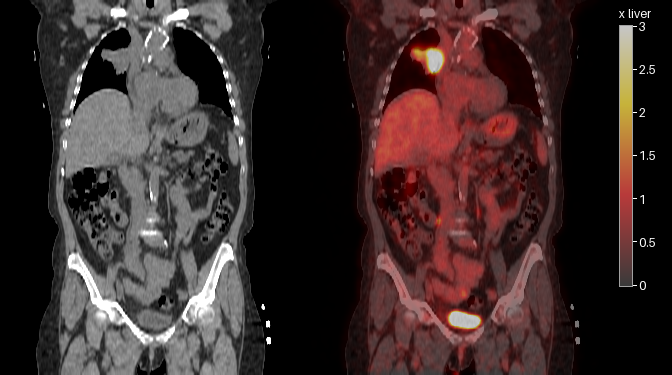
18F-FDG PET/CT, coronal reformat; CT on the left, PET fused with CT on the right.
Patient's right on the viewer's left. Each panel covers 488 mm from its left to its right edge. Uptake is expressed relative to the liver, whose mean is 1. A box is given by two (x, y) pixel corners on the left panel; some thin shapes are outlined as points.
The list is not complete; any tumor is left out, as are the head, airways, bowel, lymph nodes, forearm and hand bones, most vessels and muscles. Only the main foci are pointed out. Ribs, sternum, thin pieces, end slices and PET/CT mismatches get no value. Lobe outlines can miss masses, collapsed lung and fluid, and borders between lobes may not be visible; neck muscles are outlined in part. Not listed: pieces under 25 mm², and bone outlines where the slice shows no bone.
The plane lies in the middle of the trunk.
Anatomy and uptake:
Left adrenal gland: (166, 156)-(175, 168)
Urinary bladder: (138, 309)-(171, 327); peak above 3 times the liver's mean, the top of the scale
Liver: (65, 91)-(148, 177); mean uptake on this slice 1.0 times the whole liver's mean
Left lower lobe: (199, 87)-(231, 115); mean uptake 0.2 times the liver's
Right lower lobe: outline (99, 75) (104, 75) (105, 78) (113, 78) (114, 81) (124, 81) (126, 93) (123, 90) (116, 90) (115, 86) (102, 86) (101, 90) (92, 90) (83, 99) (80, 99) (75, 108) (75, 103) (81, 90) (82, 78) (98, 78); mean uptake 0.3 times the liver's
Right middle lobe: (83, 62)-(125, 80); mean uptake 0.3 times the liver's
Left upper lobe: (174, 28)-(225, 90); mean uptake 0.2 times the liver's
Right upper lobe: outline (119, 28) (124, 28) (127, 31) (130, 37) (128, 43) (119, 43) (118, 46) (115, 46) (114, 43) (105, 43) (101, 47) (100, 55) (102, 61) (99, 61) (98, 65) (89, 65) (87, 68) (92, 53) (102, 43) (104, 37) (107, 34) (111, 34) (112, 31) (118, 31); mean uptake 0.3 times the liver's
Pancreas: (123, 166)-(139, 186) and (176, 150)-(193, 161); mean uptake 0.7 times the liver's
Spleen: (227, 131)-(237, 165); mean uptake 0.7 times the liver's
Stomach: (162, 112)-(208, 146); mean uptake 0.8 times the liver's
Left thyroid lobe: (148, 0)-(163, 15)
Right thyroid lobe: (140, 6)-(147, 15)
Myocardium: outline (180, 75) (181, 78) (189, 78) (195, 84) (197, 91) (196, 102) (192, 108) (182, 111) (181, 115) (169, 115) (168, 111) (163, 111) (161, 103) (167, 106) (168, 109) (180, 109) (181, 106) (186, 105) (190, 96) (189, 87) (186, 83) (183, 83) (182, 80) (171, 80) (171, 78) (179, 78)
Left atrium: (138, 75)-(169, 99)
Right atrium: (129, 84)-(152, 108); mean uptake 0.8 times the liver's
Left ventricle: (162, 81)-(189, 108); mean uptake 0.6 times the liver's
Aorta: (141, 31)-(164, 58) and (149, 166)-(158, 208); mean uptake 0.7 times the liver's
Left iliac artery: (161, 237)-(167, 249)
Left external iliac artery: (178, 287)-(181, 293)
Right iliac artery: (127, 241)-(138, 252) and (116, 275)-(122, 286)
Left iliac vein: (144, 234)-(160, 246)
Left external iliac vein: (179, 291)-(186, 299)
Right common iliac vein: (129, 228)-(139, 243)
Right external iliac vein: (116, 287)-(122, 299)
Inferior vena cava: (132, 106)-(150, 133) and (131, 184)-(144, 221) and (132, 153)-(140, 161); mean uptake 0.8 times the liver's
Pulmonary artery: (152, 50)-(168, 65); mean uptake 0.7 times the liver's
Left gluteus medius: (227, 262)-(240, 315); mean uptake 0.2 times the liver's
Right gluteus medius: (61, 278)-(74, 318); mean uptake 0.3 times the liver's
Left gluteus minimus: (216, 269)-(229, 315); mean uptake 0.2 times the liver's
Right gluteus minimus: (73, 272)-(86, 308); mean uptake 0.3 times the liver's
Left iliopsoas: (182, 253)-(215, 296) and (203, 325)-(215, 346); mean uptake 0.2 times the liver's
Right iliopsoas: (88, 266)-(115, 299) and (88, 325)-(101, 349); mean uptake 0.3 times the liver's
Left ilium and acetabulum: outline (222, 244) (229, 244) (233, 258) (228, 258) (221, 266) (214, 287) (212, 302) (206, 302) (205, 305) (200, 306) (194, 321) (182, 321) (184, 309) (187, 308) (189, 300) (192, 297) (197, 297) (204, 290) (208, 275) (213, 268); mean uptake 0.4 times the liver's
Left pubic bone: (156, 325)-(174, 343)
Right hip bone: outline (71, 253) (78, 253) (101, 299) (109, 300) (110, 303) (117, 303) (132, 325) (152, 337) (150, 343) (142, 343) (140, 337) (131, 330) (128, 324) (116, 324) (115, 321) (110, 321) (108, 312) (104, 311) (103, 308) (99, 308) (95, 302) (92, 302) (91, 294) (83, 275) (76, 268) (69, 268) (68, 259); mean uptake 0.5 times the liver's
Left clavicle: (164, 9)-(188, 24)
Right clavicle: (111, 9)-(124, 18)
Left femur: (198, 306)-(213, 324)
Right femur: (96, 309)-(106, 321)
Vertebra: (148, 219)-(152, 221) and (143, 231)-(156, 233)
Right ribs: (116, 22)-(124, 30) and (101, 34)-(105, 40) and (90, 47)-(93, 52) and (82, 62)-(86, 68) and (78, 75)-(81, 80) and (75, 87)-(79, 93) and (70, 100)-(74, 108) and (66, 119)-(69, 127) and (63, 141)-(66, 149) and (61, 169)-(63, 174)
Left ribs: (177, 22)-(184, 27) and (195, 31)-(200, 36) and (210, 44)-(213, 52) and (217, 56)-(221, 61) and (224, 72)-(227, 77) and (226, 84)-(230, 93) and (230, 100)-(234, 108) and (234, 116)-(237, 124) and (239, 137)-(242, 146) and (241, 166)-(243, 171)
Focal uptake in the chest, right of the midline, next to the right upper lobe and the right middle lobe, at (104, 47)-(135, 74): peak above 3 times the liver's mean, the top of the scale.